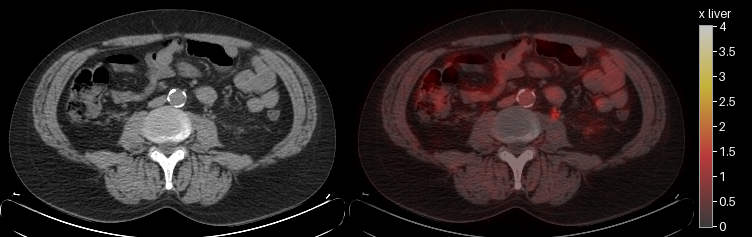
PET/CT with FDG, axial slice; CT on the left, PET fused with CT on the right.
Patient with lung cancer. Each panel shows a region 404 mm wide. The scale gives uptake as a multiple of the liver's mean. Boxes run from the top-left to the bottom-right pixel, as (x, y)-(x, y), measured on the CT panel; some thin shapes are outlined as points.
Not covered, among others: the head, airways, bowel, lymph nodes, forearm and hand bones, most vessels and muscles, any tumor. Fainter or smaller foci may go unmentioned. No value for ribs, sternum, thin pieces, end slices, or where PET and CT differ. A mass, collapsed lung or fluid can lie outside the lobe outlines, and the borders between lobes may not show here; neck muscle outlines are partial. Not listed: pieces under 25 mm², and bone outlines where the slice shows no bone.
The slice passes through the abdomen.
[{"structure": "aorta", "location": "(167, 89)-(185, 105)", "uptake": "mean uptake 0.7 times the liver's"}, {"structure": "inferior vena cava", "location": "(149, 96)-(165, 106)"}, {"structure": "left deep back muscles", "location": "(176, 158)-(227, 202)", "uptake": "mean uptake 0.3 times the liver's"}, {"structure": "right deep back muscles", "location": "(107, 162)-(161, 200)", "uptake": "mean uptake 0.3 times the liver's"}, {"structure": "left psoas", "location": "(193, 116)-(216, 148)", "uptake": "mean uptake 0.3 times the liver's"}, {"structure": "right psoas", "location": "(121, 113)-(143, 148)", "uptake": "mean uptake 0.3 times the liver's"}, {"structure": "vertebra", "location": "(173, 128)-(189, 140) and outline (178, 150) (183, 153) (183, 156) (173, 166) (170, 177) (171, 186) (166, 188) (165, 172) (152, 158) (152, 153) (157, 152) (169, 158)"}]